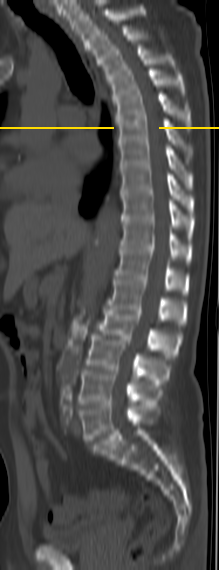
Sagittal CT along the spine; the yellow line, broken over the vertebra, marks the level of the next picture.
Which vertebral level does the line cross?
The line crosses the T7 vertebral body.
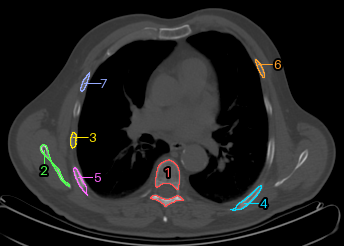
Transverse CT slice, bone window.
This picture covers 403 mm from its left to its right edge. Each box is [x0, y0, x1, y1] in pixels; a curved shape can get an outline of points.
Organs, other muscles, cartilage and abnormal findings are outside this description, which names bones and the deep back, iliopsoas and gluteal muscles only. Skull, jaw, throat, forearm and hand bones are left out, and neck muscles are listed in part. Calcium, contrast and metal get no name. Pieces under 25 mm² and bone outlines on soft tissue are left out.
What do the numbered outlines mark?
1: T7 vertebra
2: right scapula
3: right 6th rib
4: left 7th rib
5: right 7th rib
6: left 4th rib
7: right 4th rib
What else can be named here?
Left 5th rib: [265, 98, 271, 115]
Left 6th rib: [266, 139, 274, 166]
Right 5th rib: [74, 102, 79, 117]
Sternum: [159, 25, 191, 39]
Left scapula: [275, 150, 307, 185]
Left deep back muscles: [170, 204, 206, 221]
Right deep back muscles: [127, 201, 161, 219]